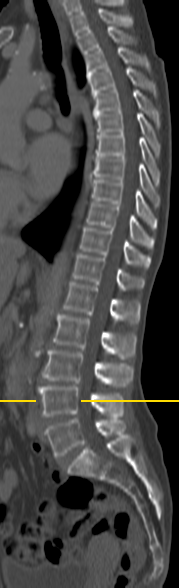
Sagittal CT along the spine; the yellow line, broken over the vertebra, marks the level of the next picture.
The line crosses the L4 vertebral body.
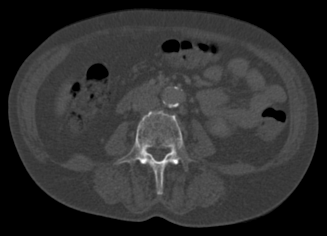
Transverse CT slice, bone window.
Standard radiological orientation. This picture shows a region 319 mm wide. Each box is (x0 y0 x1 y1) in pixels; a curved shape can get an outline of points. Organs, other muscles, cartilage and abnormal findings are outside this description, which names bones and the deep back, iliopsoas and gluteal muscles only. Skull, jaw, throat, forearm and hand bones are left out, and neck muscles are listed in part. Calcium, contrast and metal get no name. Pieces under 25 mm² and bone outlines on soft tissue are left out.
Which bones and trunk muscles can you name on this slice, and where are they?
| Structure | Location |
|---|---|
| L4 | outline 150,111 161,111 175,117 184,150 192,160 186,169 181,161 164,167 161,193 156,192 155,173 149,164 142,164 138,159 132,163 116,164 132,149 136,128 |
| left paraspinal muscles | (167 168 222 211) |
| right paraspinal muscles | (95 168 153 210) |
| left psoas muscle | (192 122 213 156) |
| right psoas muscle | (106 123 128 155) |